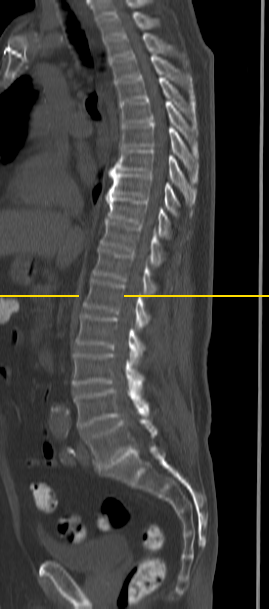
The yellow line on this side view shows where the following axial slice lies.
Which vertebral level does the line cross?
Level: L1.
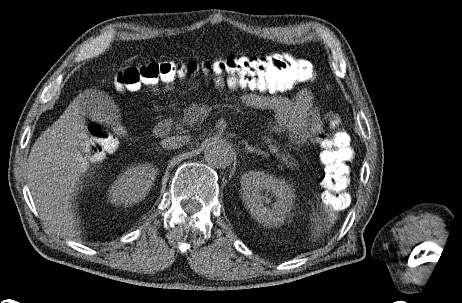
Axial CT, soft-tissue window.
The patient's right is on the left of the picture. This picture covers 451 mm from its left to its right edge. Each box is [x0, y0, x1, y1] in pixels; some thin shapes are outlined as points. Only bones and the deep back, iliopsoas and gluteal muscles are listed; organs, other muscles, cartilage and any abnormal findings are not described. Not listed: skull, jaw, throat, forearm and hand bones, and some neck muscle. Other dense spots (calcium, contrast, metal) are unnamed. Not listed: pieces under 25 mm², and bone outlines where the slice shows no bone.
| Structure | Location |
|---|---|
| part of T12 | [180, 244, 188, 249] and [194, 222, 201, 227] |
| L1 | [165, 162, 218, 236] |
| left rib 8 | [357, 113, 370, 135] |
| left rib 9 | [362, 162, 368, 183] |
| left rib 10 | [340, 211, 355, 236] |
| left rib 11 | [279, 259, 305, 269] |
| left rib 12 | [234, 241, 250, 253] |
| right rib 9 | [22, 127, 30, 147] |
| right rib 10 | [23, 187, 36, 213] |
| right rib 11 | [66, 241, 94, 253] |
| right rib 12 | [122, 231, 138, 241] |
| left humerus | [408, 241, 441, 267] |
| left paraspinal muscles | [192, 234, 258, 276] |
| right paraspinal muscles | [109, 228, 176, 269] |